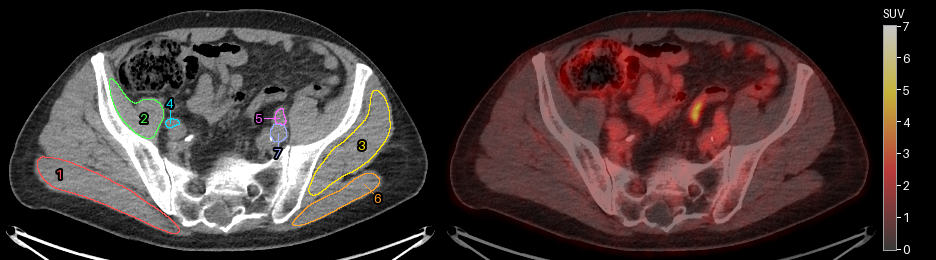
PET/CT with FDG, axial slice; left: CT; right: fused PET/CT.
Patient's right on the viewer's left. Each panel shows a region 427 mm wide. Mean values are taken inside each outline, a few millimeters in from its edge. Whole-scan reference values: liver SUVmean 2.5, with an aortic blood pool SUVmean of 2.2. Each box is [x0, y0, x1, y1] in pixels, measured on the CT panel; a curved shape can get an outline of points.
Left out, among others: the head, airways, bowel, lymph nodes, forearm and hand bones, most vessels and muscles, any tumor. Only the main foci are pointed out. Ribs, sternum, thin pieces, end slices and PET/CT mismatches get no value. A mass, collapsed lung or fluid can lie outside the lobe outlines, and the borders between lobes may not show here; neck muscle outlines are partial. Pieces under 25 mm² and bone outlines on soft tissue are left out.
Pelvic level.
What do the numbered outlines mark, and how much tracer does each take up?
1: right gluteus maximus, mean SUV 0.6
2: right iliopsoas muscle, mean SUV 0.6
3: left gluteus medius, mean SUV 0.7
4: right iliac artery
5: left iliac artery
6: left gluteus maximus, mean SUV 0.7
7: left iliac vein, mean SUV 2.5, similar to the liver
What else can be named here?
Right iliac vein: [169, 125, 184, 138]
Left paraspinal muscles: [244, 222, 256, 228]
Right gluteus medius: outline 73,80 80,83 81,121 101,145 136,173 138,181 126,181 97,166 57,157 47,149 46,127 64,90; mean SUV 0.7
Left gluteus minimus: [358, 110, 365, 124]
Right gluteus minimus: outline 88,70 93,80 97,112 122,148 123,155 106,144 84,116 81,88 83,75; mean SUV 0.7
Left iliopsoas muscle: [287, 76, 354, 143]; mean SUV 0.6
Left iliac bone: outline 359,63 368,67 371,73 365,82 356,118 320,152 298,208 284,221 275,222 272,212 284,189 291,149 317,142 343,120 353,100; mean SUV 1.1
Right iliac bone: outline 98,53 103,56 103,71 115,113 128,128 155,147 163,163 169,181 169,207 165,210 155,202 127,151 101,118 91,61; mean SUV 0.8
Sacrum: [165, 150, 288, 231]; mean SUV 0.8
Further areas of uptake in the abdomen or pelvis: [252, 104, 258, 118]; SUV up to 4.6 here.